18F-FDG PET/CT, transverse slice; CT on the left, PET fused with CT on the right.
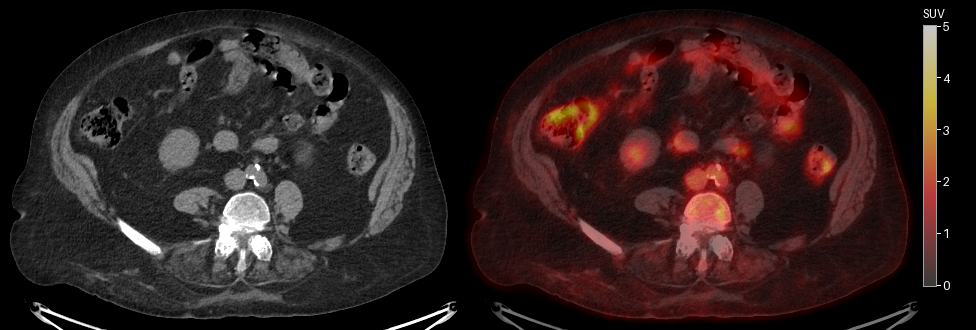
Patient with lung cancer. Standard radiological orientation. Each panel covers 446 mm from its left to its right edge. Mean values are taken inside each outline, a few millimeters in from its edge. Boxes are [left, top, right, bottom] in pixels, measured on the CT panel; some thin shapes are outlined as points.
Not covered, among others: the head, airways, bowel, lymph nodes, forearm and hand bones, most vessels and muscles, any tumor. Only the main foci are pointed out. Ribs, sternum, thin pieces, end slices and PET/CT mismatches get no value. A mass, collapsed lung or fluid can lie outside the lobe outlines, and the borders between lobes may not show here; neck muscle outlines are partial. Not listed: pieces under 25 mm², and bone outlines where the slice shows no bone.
Lower abdomen, at the iliac crests.
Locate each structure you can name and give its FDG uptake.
Left kidney: [299, 153, 305, 160]. The right kidney is at [159, 129, 199, 169]. Left common iliac artery: [254, 173, 265, 187]. The right common iliac artery is at [245, 167, 255, 178]. IVC [225, 169, 244, 189]: mean SUV 2.1. Left paraspinal muscles, [248, 251, 311, 288], mean SUV 0.8. Right paraspinal muscles, [168, 247, 232, 290], mean SUV 0.6. The left psoas muscle is at [274, 182, 301, 220], mean SUV 0.5. The right psoas muscle is at [177, 188, 212, 215], mean SUV 0.5. The right iliac bone is at outline 118,221 147,239 160,252 154,254 135,243 122,231. Vertebrae (parts of two levels) [223, 192, 269, 228] and [215, 225, 233, 256] and [252, 236, 271, 259] and [224, 241, 235, 255] and [253, 246, 265, 258] and [237, 250, 244, 271]: mean SUV 2.1.